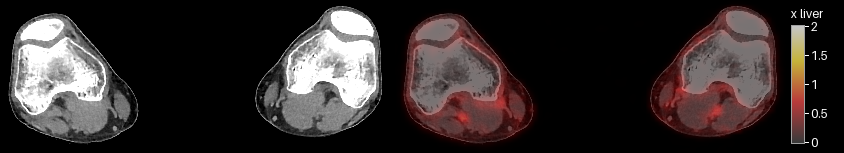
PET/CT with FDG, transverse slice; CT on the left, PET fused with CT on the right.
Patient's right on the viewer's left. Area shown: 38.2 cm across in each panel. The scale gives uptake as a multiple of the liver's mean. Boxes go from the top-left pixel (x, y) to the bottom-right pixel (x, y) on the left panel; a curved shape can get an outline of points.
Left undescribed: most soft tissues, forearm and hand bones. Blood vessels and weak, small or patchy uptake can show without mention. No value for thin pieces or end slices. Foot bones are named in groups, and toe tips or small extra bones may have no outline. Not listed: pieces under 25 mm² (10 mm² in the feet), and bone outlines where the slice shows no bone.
At or near the knees.
The left femur is at (286, 29) to (376, 107), mean uptake 0.1 times the liver's. Right femur (14, 37) to (105, 114): mean uptake 0.1 times the liver's. Left patella (331, 9) to (373, 36): mean uptake 0.1 times the liver's. Right patella (20, 19) to (64, 41): mean uptake 0.1 times the liver's.